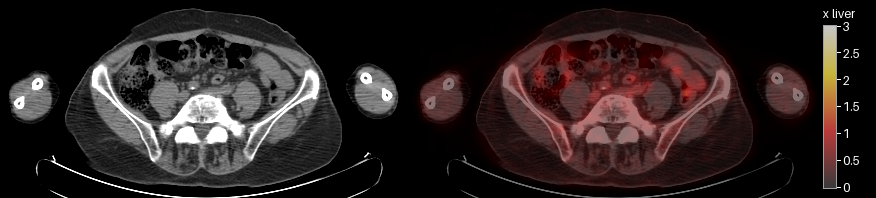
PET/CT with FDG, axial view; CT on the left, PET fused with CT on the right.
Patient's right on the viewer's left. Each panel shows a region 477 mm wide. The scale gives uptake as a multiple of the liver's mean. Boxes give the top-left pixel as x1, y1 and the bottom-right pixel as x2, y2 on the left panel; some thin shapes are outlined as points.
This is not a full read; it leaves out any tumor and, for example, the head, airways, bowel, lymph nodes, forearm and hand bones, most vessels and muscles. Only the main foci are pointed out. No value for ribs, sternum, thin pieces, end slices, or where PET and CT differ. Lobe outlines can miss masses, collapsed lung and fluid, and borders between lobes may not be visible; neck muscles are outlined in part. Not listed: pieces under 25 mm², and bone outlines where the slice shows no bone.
Lower abdomen, at the iliac crests.
Anatomy and uptake:
Left iliac artery: x1=222 y1=85 x2=232 y2=93
Right iliac artery: x1=188 y1=81 x2=198 y2=89
Left iliac vein: x1=204 y1=87 x2=224 y2=95
Right common iliac vein: x1=178 y1=91 x2=188 y2=100
Left deep back muscles: x1=208 y1=146 x2=243 y2=173; mean uptake 0.2 times the liver's
Right deep back muscles: x1=161 y1=143 x2=197 y2=174; mean uptake 0.3 times the liver's
Left gluteus medius: x1=263 y1=100 x2=313 y2=146; mean uptake 0.2 times the liver's
Right gluteus medius: outline 93,91 100,94 133,126 142,142 143,151 121,137 102,118 93,102; mean uptake 0.3 times the liver's
Left psoas: x1=233 y1=82 x2=259 y2=115; mean uptake 0.2 times the liver's
Left iliacus: x1=261 y1=111 x2=273 y2=118
Right psoas: x1=150 y1=82 x2=177 y2=114; mean uptake 0.3 times the liver's
Right iliacus: x1=132 y1=110 x2=143 y2=117
Left ilium: outline 310,69 316,74 318,81 315,98 306,99 284,113 270,127 249,159 244,149 253,127 295,97 302,86 306,71; mean uptake 0.5 times the liver's
Right ilium: outline 100,64 106,67 110,87 120,104 151,126 160,150 156,160 150,158 137,127 93,86 93,71; mean uptake 0.5 times the liver's
Sacrum: x1=160 y1=122 x2=173 y2=135 and x1=229 y1=124 x2=244 y2=135
Vertebra: x1=172 y1=95 x2=235 y2=127 and x1=180 y1=131 x2=195 y2=142 and x1=209 y1=131 x2=222 y2=142; mean uptake 0.5 times the liver's